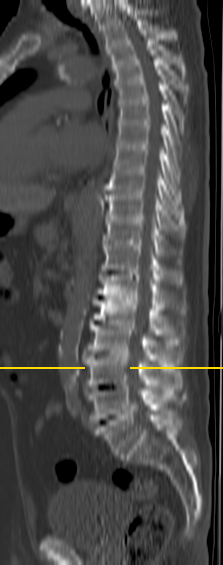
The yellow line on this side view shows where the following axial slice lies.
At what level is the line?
The slice is at L4.
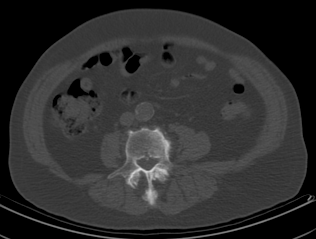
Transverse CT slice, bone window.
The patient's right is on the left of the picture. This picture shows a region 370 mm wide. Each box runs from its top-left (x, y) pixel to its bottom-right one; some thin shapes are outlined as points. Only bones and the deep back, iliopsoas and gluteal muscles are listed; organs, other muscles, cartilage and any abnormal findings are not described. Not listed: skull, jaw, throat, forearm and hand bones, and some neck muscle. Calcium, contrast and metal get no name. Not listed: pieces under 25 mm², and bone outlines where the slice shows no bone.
Structures:
- Part of L3: (153, 171) to (163, 180) and (133, 173) to (139, 184)
- L4 vertebra: (108, 128) to (173, 203)
- Left deep back muscles: (159, 171) to (214, 212)
- Right deep back muscles: (91, 181) to (144, 213)
- Left psoas: (175, 127) to (207, 159)
- Right psoas: (102, 133) to (120, 165)